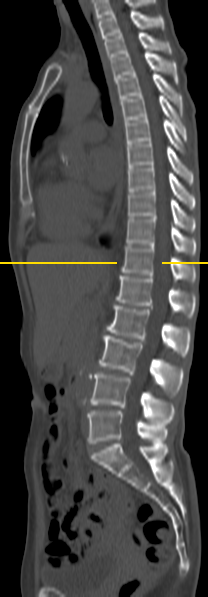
The yellow line on this side view shows where the following axial slice lies.
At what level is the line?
The line runs through the body of T12.
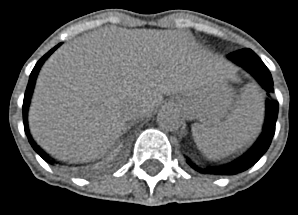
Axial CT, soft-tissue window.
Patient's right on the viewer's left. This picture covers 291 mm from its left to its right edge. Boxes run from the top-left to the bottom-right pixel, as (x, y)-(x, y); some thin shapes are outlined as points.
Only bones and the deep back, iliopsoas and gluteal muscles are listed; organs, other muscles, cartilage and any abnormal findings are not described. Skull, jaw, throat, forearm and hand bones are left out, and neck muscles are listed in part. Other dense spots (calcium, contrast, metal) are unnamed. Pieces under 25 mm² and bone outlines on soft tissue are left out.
T12 vertebra at (133, 130)-(175, 194). Left 7th rib: (261, 55)-(274, 69). The left 8th rib is at (275, 88)-(281, 103). The left 9th rib is at (275, 121)-(280, 137). Left 10th rib at (250, 156)-(266, 172). Left 11th rib at (216, 179)-(227, 184). Left 12th rib: (173, 160)-(189, 177). The right 7th rib is at (25, 61)-(35, 74). The right 8th rib is at (18, 93)-(23, 104). Right 9th rib at (18, 121)-(23, 135). Right 10th rib: (36, 155)-(50, 171). Right 11th rib: (71, 178)-(88, 185). The right 12th rib is at (113, 160)-(131, 175). Left deep back muscles at (156, 179)-(214, 200). Right deep back muscles: (99, 178)-(146, 198).